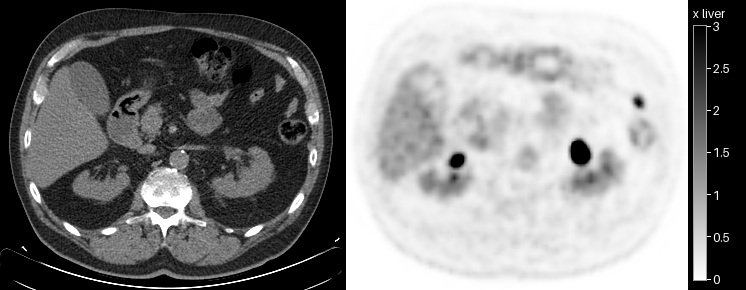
FDG PET/CT, transverse slice; left: CT; right: PET, darker meaning more uptake.
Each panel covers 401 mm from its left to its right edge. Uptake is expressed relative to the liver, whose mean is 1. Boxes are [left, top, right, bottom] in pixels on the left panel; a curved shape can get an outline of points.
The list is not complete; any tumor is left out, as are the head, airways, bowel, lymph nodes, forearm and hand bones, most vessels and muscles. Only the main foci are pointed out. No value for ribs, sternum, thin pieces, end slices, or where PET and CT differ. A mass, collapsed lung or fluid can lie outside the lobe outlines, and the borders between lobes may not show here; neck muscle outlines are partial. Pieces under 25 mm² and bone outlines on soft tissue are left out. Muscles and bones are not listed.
Abdomen.
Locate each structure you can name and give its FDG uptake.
[{"structure": "gallbladder", "location": "[70, 62, 109, 114]", "uptake": "mean uptake 0.6 times the liver's"}, {"structure": "left kidney", "location": "[212, 146, 273, 196]", "uptake": "mean uptake 1.3 times the liver's"}, {"structure": "right kidney", "location": "[73, 170, 129, 199]", "uptake": "mean uptake 1.3 times the liver's"}, {"structure": "liver", "location": "[30, 67, 107, 187]", "uptake": "mean uptake on this slice 1.1 times the whole liver's mean"}, {"structure": "pancreas", "location": "[140, 104, 161, 137]", "uptake": "mean uptake 0.7 times the liver's"}, {"structure": "stomach", "location": "[122, 88, 150, 109]", "uptake": "mean uptake 0.6 times the liver's"}, {"structure": "aorta", "location": "[169, 150, 188, 168]", "uptake": "mean uptake 0.8 times the liver's"}, {"structure": "inferior vena cava", "location": "[138, 144, 155, 153]"}, {"structure": "portal and splenic vein", "location": "[155, 118, 161, 127]"}]
On PET there is increased uptake at [224, 140, 244, 165], in or next to the left kidney (peak above 3 times the liver's mean, the top of the scale). On PET there is increased uptake at [105, 175, 110, 180], in or next to the right kidney (peak uptake 2.5 times the liver's mean).
There is also increased uptake at [289, 98, 296, 106] (peak above 3 times the liver's mean, the top of the scale), outside the named organs. Uptake is also increased at [103, 153, 118, 168] (peak above 3 times the liver's mean, the top of the scale).